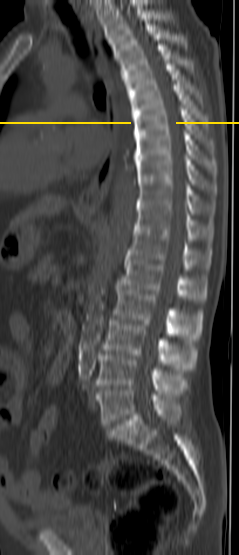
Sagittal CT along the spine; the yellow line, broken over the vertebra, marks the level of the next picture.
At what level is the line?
Level: T7.
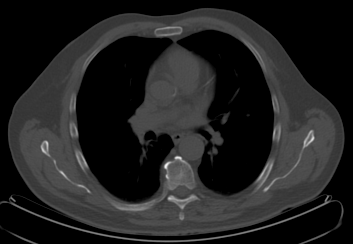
Transverse CT slice, bone window.
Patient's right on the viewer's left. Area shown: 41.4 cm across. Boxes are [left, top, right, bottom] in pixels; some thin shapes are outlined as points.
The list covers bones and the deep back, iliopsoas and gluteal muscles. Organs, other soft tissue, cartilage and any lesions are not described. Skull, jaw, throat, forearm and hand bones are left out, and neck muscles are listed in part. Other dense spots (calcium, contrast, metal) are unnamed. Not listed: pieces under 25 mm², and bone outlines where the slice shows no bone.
The part of T6 is at [179, 213, 183, 219]. The T7 vertebra is at [164, 156, 194, 189] and [168, 195, 197, 208]. The left 4th rib is at [243, 40, 265, 70]. Left 5th rib: [272, 96, 278, 112]. Left 6th rib: [273, 124, 280, 142]. Left 7th rib: [254, 160, 273, 191]. The right 4th rib is at [82, 48, 99, 70]. Right 5th rib at [70, 93, 75, 112]. Right 6th rib at [70, 123, 77, 138]. Right 7th rib: [76, 151, 88, 173]. Right 8th rib at outline 165,189 167,191 166,194 160,200 142,210 119,209 111,202 128,205 147,203 160,197. The sternum is at [154, 26, 182, 36]. The left scapula is at outline 311,130 314,138 303,149 297,164 287,175 275,180 264,191 264,188 272,180 285,175 294,166 299,157 305,137. The right scapula is at outline 45,140 48,143 49,154 54,159 56,165 69,179 83,185 89,191 72,183 63,176 55,166 53,160 41,150 41,144. The left deep back muscles are at [186, 203, 216, 218]. The right deep back muscles are at [149, 203, 177, 220].